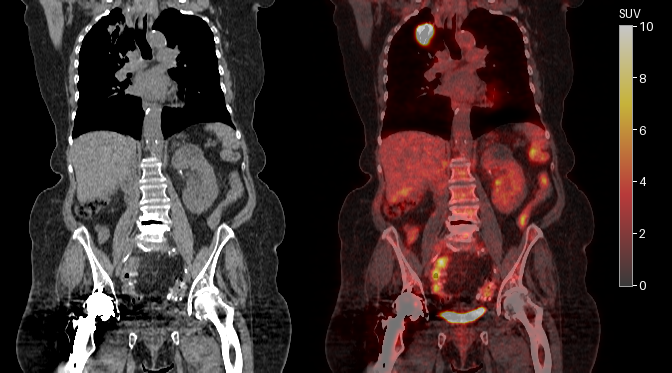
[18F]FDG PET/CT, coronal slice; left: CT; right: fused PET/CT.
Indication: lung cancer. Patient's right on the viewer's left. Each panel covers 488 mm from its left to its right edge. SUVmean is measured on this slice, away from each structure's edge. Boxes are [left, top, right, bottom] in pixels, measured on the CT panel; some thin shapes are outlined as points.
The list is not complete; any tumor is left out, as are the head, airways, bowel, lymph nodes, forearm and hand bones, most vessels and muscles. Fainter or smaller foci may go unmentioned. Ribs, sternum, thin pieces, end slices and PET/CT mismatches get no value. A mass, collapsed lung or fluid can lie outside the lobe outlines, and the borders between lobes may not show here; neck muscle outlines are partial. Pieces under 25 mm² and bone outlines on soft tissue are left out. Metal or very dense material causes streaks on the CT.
The plane lies in the middle of the trunk.
Anatomy and uptake:
Left adrenal gland: [172, 142, 178, 147]
Right adrenal gland: [132, 156, 135, 168]
Urinary bladder: [146, 304, 176, 314]; peak above SUV 10, the top of the scale
Left kidney: [172, 146, 217, 213]; SUVmean 2.6, similar to the liver
Liver: [71, 131, 135, 201]; SUVmean 2.9 away from the foci
Left lower lobe: [161, 71, 234, 138]; SUVmean 0.6, well below the liver
Right lower lobe: [72, 75, 143, 138]; SUVmean 0.6, well below the liver
Right middle lobe: [78, 67, 115, 78]
Left upper lobe: [152, 7, 218, 80]; SUVmean 0.6, well below the liver
Right upper lobe: [78, 7, 133, 70]; SUVmean 0.5, well below the liver
Spleen: [204, 124, 238, 149]; SUVmean 2.5, similar to the liver
Left thyroid lobe: [150, 0, 152, 12]
Left atrium: [135, 71, 165, 95]; SUVmean 1.7, below the liver
Aorta: [143, 103, 163, 155] and [149, 32, 164, 44]; SUVmean 1.8, below the liver
Left iliac artery: [169, 247, 175, 254] and [184, 266, 187, 271]
Right iliac artery: [123, 249, 129, 260]
Left iliac vein: [160, 242, 168, 252]
Left external iliac vein: [183, 272, 189, 280]
Right iliac vein: [115, 262, 121, 275] and [127, 240, 134, 250]
Portal and splenic vein: [204, 141, 214, 145]
Pulmonary artery: [156, 49, 171, 61] and [125, 62, 143, 72]; SUVmean 2.3, below the liver
Left gluteus medius: [223, 238, 243, 293]; SUVmean 0.9
Right gluteus medius: [61, 240, 82, 291]; SUVmean 0.9
Left gluteus minimus: [215, 259, 230, 297]; SUVmean 0.9
Right gluteus minimus: [84, 259, 93, 290]; SUVmean 1.0
Left iliopsoas: outline 169,184 173,187 174,194 187,219 192,256 195,257 200,247 204,246 211,236 215,234 214,248 196,275 190,273 188,264 172,237 172,199 167,194 167,186; SUVmean 1.1
Right iliopsoas: outline 132,186 136,186 138,189 138,200 136,202 138,211 133,230 129,236 129,245 115,262 110,273 106,273 94,254 94,246 108,257 113,256 113,234 120,217 127,207 127,191; SUVmean 1.2
Left ilium and acetabulum: outline 221,223 231,229 232,237 229,237 220,247 215,259 212,284 218,291 214,295 204,293 195,303 193,301 190,306 189,316 188,296 192,283 215,248 216,231; SUVmean 2.0
Left inferior pubic (ischiopubic) ramus: [171, 332, 178, 344]
Right hip bone: outline 81,225 88,232 89,245 96,260 107,276 110,277 118,311 115,311 116,316 106,318 106,313 102,308 90,306 87,303 87,298 94,288 94,276 92,275 92,264 85,247 77,237 73,237 73,232; SUVmean 1.8
Right inferior pubic (ischiopubic) ramus: [129, 332, 136, 348]
Sacrum: [139, 244, 152, 250]
Left clavicle: [179, 0, 185, 3]
Right clavicle: [106, 0, 110, 1]
Left femur: [194, 292, 241, 372]; SUVmean 1.2
Right femur: [68, 296, 112, 372]; SUVmean 0.5
Vertebrae (parts of five levels): [142, 157, 155, 160] and [139, 163, 165, 181] and [139, 184, 168, 203] and [139, 204, 170, 222] and [137, 221, 168, 241]; SUVmean 3.4
Right ribs: [95, 9, 108, 20] and [85, 24, 91, 31] and [78, 36, 82, 40] and [76, 47, 79, 53] and [75, 60, 77, 66] and [75, 75, 77, 83] and [75, 92, 78, 100] and [72, 111, 75, 119] and [69, 137, 71, 143] and [69, 165, 71, 171]
Left ribs: [181, 9, 192, 14] and [202, 17, 208, 21] and [211, 26, 215, 33] and [214, 37, 218, 42] and [216, 51, 220, 57] and [219, 66, 222, 74] and [221, 82, 224, 93] and [226, 105, 230, 113] and [237, 131, 239, 138] and [241, 161, 244, 168]
On PET there is increased uptake at [130, 307, 176, 323], in or next to the urinary bladder (peak above SUV 10, the top of the scale). Increased uptake in or close to the left kidney lies at [185, 176, 196, 185], [193, 193, 197, 200] and [201, 186, 209, 194]; brightest of these: peak SUV 6.6 in this picture.
A focus of increased uptake lies in the right lung field, in or next to the right upper lobe, at [106, 22, 125, 46]; peak above SUV 10, the top of the scale. A focus of increased uptake lies in the liver, at [88, 187, 101, 196]; peak SUV 5.3 in this picture. Focal uptake at the edge of the liver, at [83, 197, 87, 201]: peak SUV 4.9 in this picture.
There is also increased uptake at [122, 255, 138, 293], [174, 285, 181, 297], [232, 176, 237, 185] and [231, 154, 236, 160] (highest among them: peak SUV 9.6 in this picture), outside the named organs. Uptake is also increased at [220, 144, 230, 158] and [211, 214, 217, 226] (highest among them: peak SUV 7.3 in this picture).